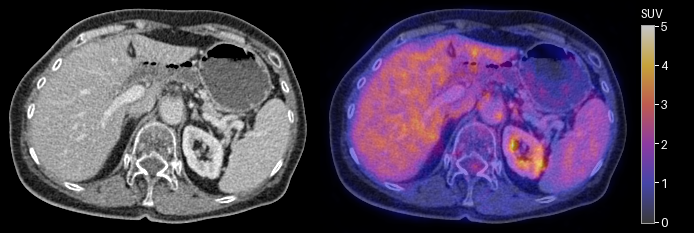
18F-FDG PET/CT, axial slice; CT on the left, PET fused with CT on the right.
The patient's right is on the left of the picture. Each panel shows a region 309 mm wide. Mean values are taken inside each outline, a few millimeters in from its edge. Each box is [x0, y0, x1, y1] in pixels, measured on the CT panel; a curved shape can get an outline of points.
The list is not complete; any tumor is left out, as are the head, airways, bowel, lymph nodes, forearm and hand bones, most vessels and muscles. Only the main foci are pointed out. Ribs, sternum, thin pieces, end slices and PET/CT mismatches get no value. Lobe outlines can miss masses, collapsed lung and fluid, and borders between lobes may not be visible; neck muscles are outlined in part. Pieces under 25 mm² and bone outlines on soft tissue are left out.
The slice passes through the abdomen.
The left adrenal is at [191, 108, 202, 120]. Right adrenal: [123, 115, 139, 126]. Left kidney, [182, 125, 222, 178], mean SUV 2.6. Liver [31, 35, 198, 181] and [139, 82, 162, 100]: mean SUV 2.5. Pancreas at [202, 96, 219, 117] and [179, 73, 198, 86]. Spleen, [219, 98, 289, 192], mean SUV 1.9. Stomach with its contents, [162, 41, 270, 112], mean SUV 1.1. Aorta [160, 99, 182, 124]: mean SUV 1.9. IVC, [128, 99, 155, 114], mean SUV 2.3. The portal or splenic vein is at outline 134,84 142,85 144,92 130,103 117,107 106,123 102,124 103,113 110,107 113,99 and [203, 112, 227, 129] and [231, 119, 244, 129], mean SUV 1.8. Left paraspinal muscles, [156, 187, 210, 212], mean SUV 0.9. Right paraspinal muscles [87, 179, 141, 203]: mean SUV 0.7. Vertebrae (parts of two levels) [127, 122, 176, 189] and [143, 185, 152, 204]: mean SUV 1.4. The right ribs are at [53, 59, 61, 69] and [37, 78, 44, 87] and [28, 104, 33, 117] and [30, 148, 38, 163] and [124, 156, 129, 166] and [65, 182, 82, 191]. The left ribs are at [270, 55, 279, 66] and [282, 82, 287, 91] and [288, 112, 293, 121] and [271, 161, 281, 175] and [177, 163, 180, 173] and [216, 196, 233, 201].